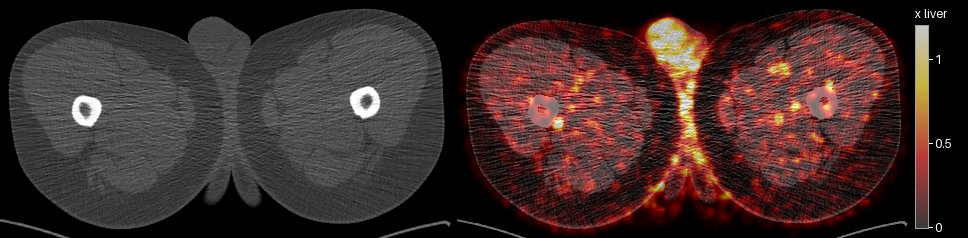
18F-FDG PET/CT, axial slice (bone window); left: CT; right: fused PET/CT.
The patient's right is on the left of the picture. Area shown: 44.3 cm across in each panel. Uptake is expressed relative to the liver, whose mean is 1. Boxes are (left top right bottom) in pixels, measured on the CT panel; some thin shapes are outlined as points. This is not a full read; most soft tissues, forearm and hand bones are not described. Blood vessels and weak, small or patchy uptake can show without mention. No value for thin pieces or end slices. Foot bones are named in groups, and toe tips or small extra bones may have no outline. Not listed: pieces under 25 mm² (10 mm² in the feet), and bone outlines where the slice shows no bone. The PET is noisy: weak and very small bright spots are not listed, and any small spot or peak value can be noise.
The slice passes through the thighs.
Outlined structures:
Left femur: (348 85 381 119); about 0.3 x liver
Right femur: (71 94 102 127); about 0.2 x liver
An area of increased uptake lies between the thighs, covering (192 19 242 76); peak above the display maximum of 1.2 x liver. There is a focus of increased uptake between the thighs (peak above the display maximum of 1.2 x liver), at (230 80 237 91). A focus of increased uptake lies between the thighs, at (221 92 238 136); peak above the display maximum of 1.2 x liver. A focus of increased uptake lies in the right thigh, next to the right femur, at (97 118 105 129); peak above the display maximum of 1.2 x liver. A blood vessel, other physiologic uptake, inflammation or a lesion can look like this.